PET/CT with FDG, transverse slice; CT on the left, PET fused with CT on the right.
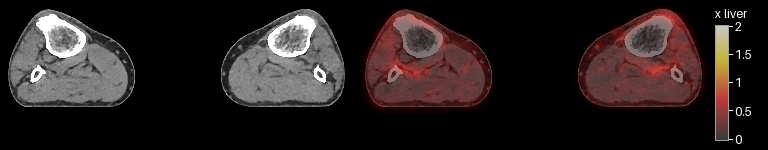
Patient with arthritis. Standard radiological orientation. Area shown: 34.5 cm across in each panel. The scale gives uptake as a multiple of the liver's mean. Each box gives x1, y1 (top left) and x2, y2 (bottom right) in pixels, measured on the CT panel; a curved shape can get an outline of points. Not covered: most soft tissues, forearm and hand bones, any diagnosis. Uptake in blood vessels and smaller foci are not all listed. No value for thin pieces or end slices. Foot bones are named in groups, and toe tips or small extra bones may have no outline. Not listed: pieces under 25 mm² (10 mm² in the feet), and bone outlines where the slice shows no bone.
Lower legs.
Outlined structures:
- Left fibula: x1=314 y1=65 x2=325 y2=81
- Right fibula: x1=30 y1=65 x2=44 y2=81
- Left tibia: x1=268 y1=14 x2=316 y2=56; mean uptake 0.1 times the liver's
- Right tibia: x1=37 y1=13 x2=86 y2=56; mean uptake 0.1 times the liver's